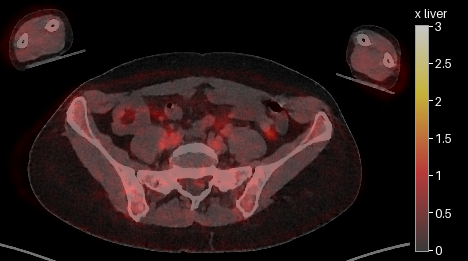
PET/CT with FDG, transverse slice; fused image.
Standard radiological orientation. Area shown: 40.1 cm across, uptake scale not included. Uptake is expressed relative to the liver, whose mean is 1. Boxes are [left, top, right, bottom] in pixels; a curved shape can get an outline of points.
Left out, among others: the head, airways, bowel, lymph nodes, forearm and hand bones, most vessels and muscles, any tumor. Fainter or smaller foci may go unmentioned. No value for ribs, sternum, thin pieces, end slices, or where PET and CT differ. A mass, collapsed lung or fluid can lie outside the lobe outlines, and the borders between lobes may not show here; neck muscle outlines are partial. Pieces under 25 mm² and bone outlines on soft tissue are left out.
Pelvis.
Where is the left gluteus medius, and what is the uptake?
Outline 314,143 322,143 318,156 272,199 263,202 263,189 274,172; mean uptake 0.2 times the liver's.
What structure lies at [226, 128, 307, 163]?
Left iliopsoas, mean uptake 0.3 times the liver's.
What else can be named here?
Right gluteus medius: outline 72,134 90,144 118,175 125,194 122,202 112,196 82,162 69,140; mean uptake 0.3 times the liver's
Vertebra: [169, 143, 216, 159]
Right iliacus: outline 96,131 110,138 112,143 136,161 136,165 128,165 112,156 103,147
Left ilium: outline 319,112 324,112 332,126 329,139 311,143 279,165 265,180 253,213 243,216 236,201 242,196 257,166 275,163 296,148 310,133; mean uptake 0.5 times the liver's
Left iliac artery: [222, 124, 232, 136]
Right deep back muscles: [149, 195, 188, 225]; mean uptake 0.3 times the liver's
Right gluteus maximus: [112, 201, 122, 210]
Right iliac artery: [173, 128, 185, 136]
Right iliac vein: [166, 135, 179, 148]
Left iliac vein: [208, 137, 225, 153]
Sacrum: outline 173,164 180,168 205,168 212,164 219,171 248,166 252,174 235,188 220,190 211,185 208,193 191,210 191,198 187,194 176,188 163,193 137,179 139,171 168,171; mean uptake 0.6 times the liver's
Right ilium: outline 77,97 84,98 88,127 102,147 120,164 132,168 141,184 148,208 138,220 129,214 128,197 114,166 93,143 69,127 66,112; mean uptake 0.6 times the liver's
Left deep back muscles: [200, 197, 236, 225]; mean uptake 0.2 times the liver's
Right psoas: [133, 126, 167, 159]; mean uptake 0.3 times the liver's